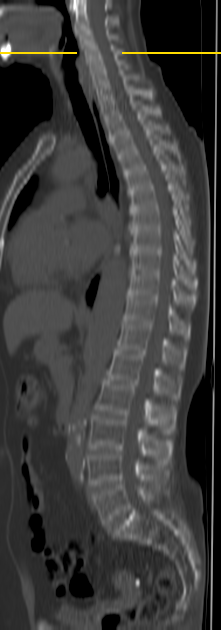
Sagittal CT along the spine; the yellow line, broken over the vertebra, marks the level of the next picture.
The line crosses the C4 vertebral body.
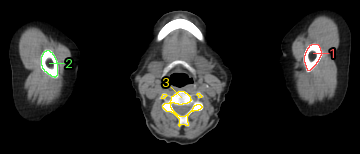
CT, axial slice, soft-tissue window.
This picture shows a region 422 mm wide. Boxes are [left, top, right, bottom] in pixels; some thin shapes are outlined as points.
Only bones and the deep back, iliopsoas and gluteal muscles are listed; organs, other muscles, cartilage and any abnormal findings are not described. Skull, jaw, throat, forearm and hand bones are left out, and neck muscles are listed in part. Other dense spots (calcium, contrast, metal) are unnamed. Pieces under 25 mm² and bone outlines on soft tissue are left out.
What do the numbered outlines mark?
1: left humerus
2: right humerus
3: C4 vertebra